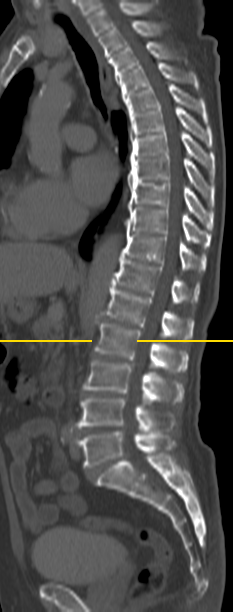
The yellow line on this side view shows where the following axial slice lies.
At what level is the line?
The line runs through the body of L2.
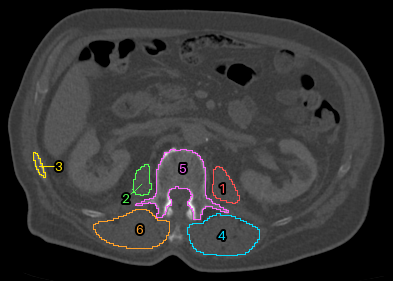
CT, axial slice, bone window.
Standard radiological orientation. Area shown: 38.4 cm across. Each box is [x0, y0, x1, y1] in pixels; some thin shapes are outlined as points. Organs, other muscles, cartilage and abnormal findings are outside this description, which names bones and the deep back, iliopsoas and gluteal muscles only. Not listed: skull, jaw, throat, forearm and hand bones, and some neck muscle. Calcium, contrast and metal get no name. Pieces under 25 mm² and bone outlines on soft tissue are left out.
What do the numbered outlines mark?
1: left psoas
2: right psoas
3: right 11th rib
4: left deep back muscles
5: L2 vertebra
6: right deep back muscles
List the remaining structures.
Part of L1: [169, 229, 180, 239] and [187, 209, 191, 219] and [167, 207, 171, 215]
Left 11th rib: [340, 166, 349, 175]
Left 12th rib: [275, 216, 291, 225]
Right 10th rib: [35, 87, 45, 98]
Right 12th rib: [83, 209, 102, 215]